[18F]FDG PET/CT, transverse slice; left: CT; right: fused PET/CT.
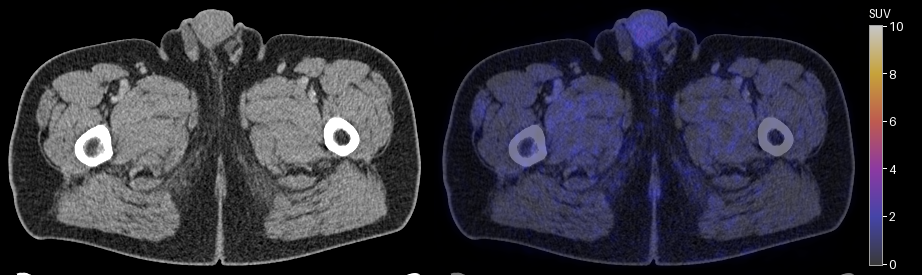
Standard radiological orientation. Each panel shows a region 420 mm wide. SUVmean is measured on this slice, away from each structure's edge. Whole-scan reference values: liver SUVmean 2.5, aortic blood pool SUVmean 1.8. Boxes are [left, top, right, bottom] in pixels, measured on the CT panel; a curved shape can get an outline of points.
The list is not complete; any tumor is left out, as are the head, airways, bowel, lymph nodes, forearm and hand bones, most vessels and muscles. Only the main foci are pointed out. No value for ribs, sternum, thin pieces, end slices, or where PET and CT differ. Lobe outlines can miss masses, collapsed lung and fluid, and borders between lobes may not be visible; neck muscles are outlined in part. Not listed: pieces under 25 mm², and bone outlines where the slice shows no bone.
Upper thighs.
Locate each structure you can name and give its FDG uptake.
| Structure | Location | Uptake |
|---|---|---|
| left gluteus maximus | [270, 167, 381, 235] | SUVmean 0.5 |
| right gluteus maximus | [61, 178, 175, 237] | SUVmean 0.6 |
| left femur | [324, 117, 359, 155] | SUVmean 0.6 |
| right femur | [75, 125, 112, 165] | SUVmean 0.9 |